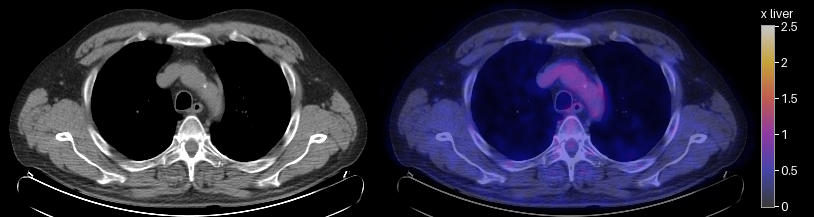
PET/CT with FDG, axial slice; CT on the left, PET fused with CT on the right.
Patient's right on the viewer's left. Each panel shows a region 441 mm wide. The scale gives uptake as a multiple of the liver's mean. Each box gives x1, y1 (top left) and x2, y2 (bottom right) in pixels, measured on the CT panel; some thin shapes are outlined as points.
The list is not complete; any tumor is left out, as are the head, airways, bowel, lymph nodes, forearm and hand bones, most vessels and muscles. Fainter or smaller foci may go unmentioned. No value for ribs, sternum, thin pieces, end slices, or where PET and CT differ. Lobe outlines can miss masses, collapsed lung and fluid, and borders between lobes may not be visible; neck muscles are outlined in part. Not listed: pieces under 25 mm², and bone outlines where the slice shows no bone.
Chest.
| Structure | Location | Uptake |
|---|---|---|
| left upper lobe | x1=206 y1=42 x2=289 y2=160 | mean uptake 0.2 times the liver's |
| right upper lobe | x1=92 y1=41 x2=181 y2=159 | mean uptake 0.2 times the liver's |
| aorta | x1=181 y1=67 x2=220 y2=109 | - |
| left deep back muscles | x1=196 y1=163 x2=221 y2=185 | mean uptake 0.5 times the liver's |
| right deep back muscles | x1=158 y1=163 x2=186 y2=186 | mean uptake 0.5 times the liver's |
| left scapula | outline 315,134 323,134 325,139 320,142 312,142 300,159 282,168 277,176 278,184 259,182 302,155 310,137 | - |
| right scapula | outline 62,132 71,135 74,146 80,154 103,170 119,174 124,178 100,182 103,176 101,170 80,156 69,140 56,138 56,135 | - |
| sternum | x1=168 y1=32 x2=210 y2=45 | - |
| vertebrae (parts of two levels) | x1=178 y1=116 x2=205 y2=140 and x1=164 y1=143 x2=219 y2=166 and x1=186 y1=161 x2=195 y2=179 | mean uptake 0.6 times the liver's |
| right ribs | x1=125 y1=34 x2=142 y2=43 and x1=84 y1=73 x2=95 y2=103 and x1=92 y1=132 x2=109 y2=155 and outline 175,136 178,138 176,147 163,157 158,158 155,164 137,170 128,169 132,167 131,162 133,161 139,162 160,155 171,145 | - |
| left ribs | x1=231 y1=32 x2=252 y2=43 and x1=281 y1=63 x2=294 y2=90 and x1=285 y1=113 x2=298 y2=145 and outline 207,136 210,143 228,159 238,162 267,159 270,164 254,172 240,169 232,162 227,162 210,152 203,145 | - |